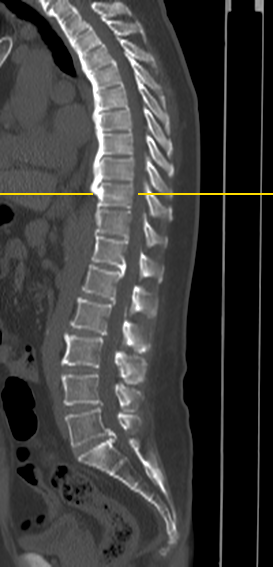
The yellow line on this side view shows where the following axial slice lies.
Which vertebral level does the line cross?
The line runs through the body of T10.
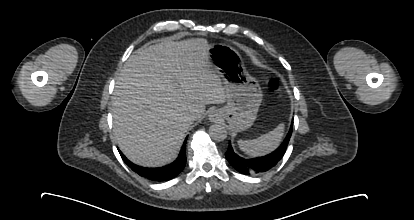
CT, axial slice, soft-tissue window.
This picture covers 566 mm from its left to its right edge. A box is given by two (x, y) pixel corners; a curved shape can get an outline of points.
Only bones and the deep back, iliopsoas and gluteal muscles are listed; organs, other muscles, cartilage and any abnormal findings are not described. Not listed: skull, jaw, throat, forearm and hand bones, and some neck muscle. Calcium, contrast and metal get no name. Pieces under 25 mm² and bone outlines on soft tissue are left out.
Labeled structures:
- Part of T9: (206, 183)-(210, 191)
- T10: (186, 135)-(228, 182)
- Left rib 5: (256, 36)-(262, 43)
- Left rib 6: (279, 57)-(289, 68)
- Left rib 7: (294, 87)-(298, 99)
- Left rib 8: (294, 115)-(298, 129)
- Left rib 9: (278, 146)-(291, 170)
- Left rib 10: (234, 173)-(259, 182) and (220, 159)-(226, 170)
- Right rib 6: (122, 45)-(132, 59)
- Right rib 7: (109, 80)-(114, 92)
- Right rib 8: (108, 113)-(110, 127)
- Right rib 9: (112, 146)-(128, 170)
- Right rib 10: (150, 179)-(178, 189) and (190, 161)-(193, 168)
- Sternum: (196, 25)-(216, 31)
- Left humerus: (366, 73)-(383, 87)
- Right humerus: (31, 71)-(47, 86)
- Left paraspinal muscles: (211, 178)-(247, 193)
- Right paraspinal muscles: (168, 179)-(203, 196)